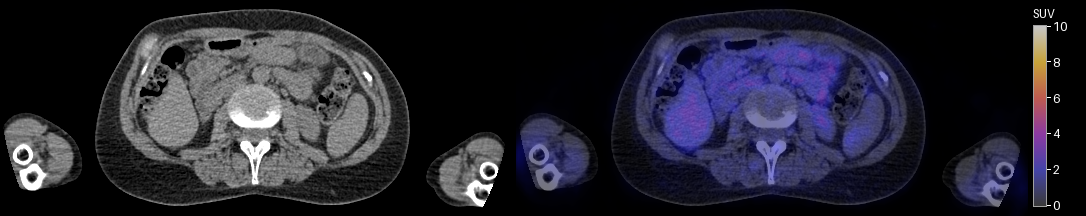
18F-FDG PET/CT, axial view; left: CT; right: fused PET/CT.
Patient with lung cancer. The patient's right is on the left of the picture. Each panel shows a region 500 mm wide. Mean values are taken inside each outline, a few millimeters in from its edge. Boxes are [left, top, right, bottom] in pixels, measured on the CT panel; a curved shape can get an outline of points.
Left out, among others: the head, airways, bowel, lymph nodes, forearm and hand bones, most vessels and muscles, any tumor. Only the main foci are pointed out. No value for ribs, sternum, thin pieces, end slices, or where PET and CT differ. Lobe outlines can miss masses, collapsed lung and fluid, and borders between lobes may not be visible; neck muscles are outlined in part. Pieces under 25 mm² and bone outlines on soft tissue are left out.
Abdomen.
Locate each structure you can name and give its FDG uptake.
Outlined structures:
Left kidney: [301, 108, 317, 137]
Liver: [147, 74, 197, 145]; mean SUV 2.3
Spleen: [326, 94, 368, 156]
Stomach with its contents: [206, 38, 247, 54] and [300, 46, 325, 62]; mean SUV 0.9
Aorta: [252, 66, 270, 82]; mean SUV 1.8
Left paraspinal muscles: [261, 149, 310, 184]; mean SUV 0.8
Right paraspinal muscles: [197, 152, 248, 184]; mean SUV 1.0
Left psoas muscle: [284, 105, 297, 139]; mean SUV 1.1
Right psoas muscle: [212, 108, 227, 139]; mean SUV 1.1
Vertebra: [231, 113, 279, 127] and [241, 141, 268, 183]; mean SUV 1.5